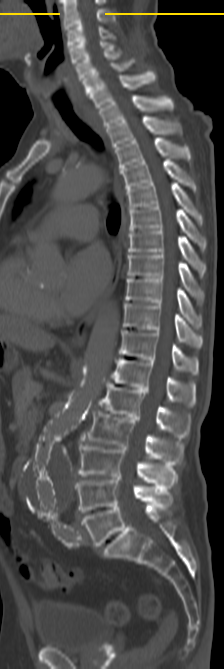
The yellow line on this side view shows where the following axial slice lies.
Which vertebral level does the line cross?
The line crosses the C2 vertebral body.
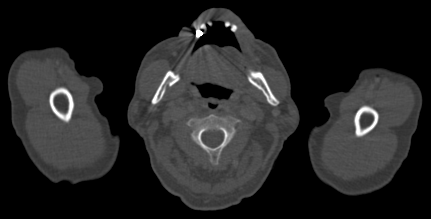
Transverse CT slice, bone window.
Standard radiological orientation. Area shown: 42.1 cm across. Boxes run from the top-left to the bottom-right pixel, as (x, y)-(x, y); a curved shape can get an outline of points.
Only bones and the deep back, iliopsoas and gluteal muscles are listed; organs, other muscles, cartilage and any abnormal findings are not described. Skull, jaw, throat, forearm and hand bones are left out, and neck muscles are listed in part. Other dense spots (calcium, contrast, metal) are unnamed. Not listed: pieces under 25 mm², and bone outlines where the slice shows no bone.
The C2 vertebra is at (187, 115)-(240, 163). Left humerus: (354, 105)-(378, 137). Right humerus at (49, 86)-(73, 122).